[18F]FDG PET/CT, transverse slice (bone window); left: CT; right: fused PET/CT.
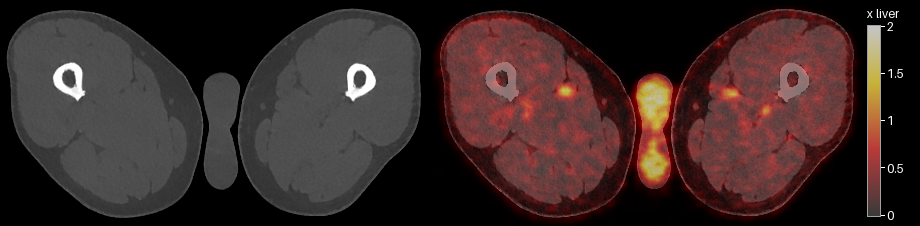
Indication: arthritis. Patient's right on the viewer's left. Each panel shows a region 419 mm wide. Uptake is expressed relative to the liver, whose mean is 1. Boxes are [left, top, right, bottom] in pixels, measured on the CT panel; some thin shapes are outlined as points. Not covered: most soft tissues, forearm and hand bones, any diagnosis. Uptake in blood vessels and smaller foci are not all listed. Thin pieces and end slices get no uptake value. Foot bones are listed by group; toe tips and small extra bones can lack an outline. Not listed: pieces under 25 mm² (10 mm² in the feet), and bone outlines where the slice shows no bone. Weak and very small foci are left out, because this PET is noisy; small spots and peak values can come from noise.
Thigh level.
Left femur, [346, 61, 377, 100], mean uptake 0.2 times the liver's. The right femur is at [52, 60, 85, 99], mean uptake 0.2 times the liver's.
An area of increased uptake lies between the thighs, covering [202, 77, 238, 134]; peak uptake 1.9 times the liver's mean. There is a focus of increased uptake between the thighs (peak uptake 1.7 times the liver's mean), at [206, 136, 236, 182]. Focal uptake in the right thigh, at [125, 85, 141, 96]: peak uptake 1.6 times the liver's mean. A focus of increased uptake lies in the left thigh, at [289, 88, 305, 98]; peak uptake 1.4 times the liver's mean. A blood vessel, other physiologic uptake, inflammation or a lesion can look like this.